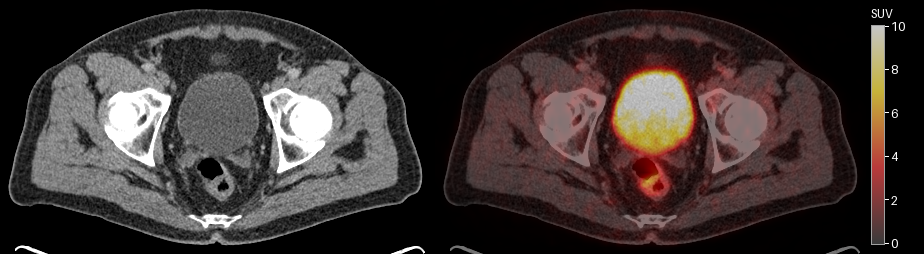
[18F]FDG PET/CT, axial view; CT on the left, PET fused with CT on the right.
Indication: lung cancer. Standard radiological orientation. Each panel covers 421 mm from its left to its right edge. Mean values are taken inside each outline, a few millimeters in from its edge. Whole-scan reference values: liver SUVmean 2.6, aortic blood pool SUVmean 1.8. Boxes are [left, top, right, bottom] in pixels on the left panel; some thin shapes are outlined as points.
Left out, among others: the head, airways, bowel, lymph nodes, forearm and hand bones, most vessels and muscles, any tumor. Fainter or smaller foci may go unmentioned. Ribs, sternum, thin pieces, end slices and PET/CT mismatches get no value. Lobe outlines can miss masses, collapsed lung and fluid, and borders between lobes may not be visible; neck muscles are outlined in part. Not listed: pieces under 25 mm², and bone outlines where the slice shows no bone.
Pelvic level.
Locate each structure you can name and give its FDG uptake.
Urinary bladder, [178, 72, 257, 148], peak above SUV 10, the top of the scale. Left external iliac or femoral artery at [288, 67, 299, 79]. The right external iliac or femoral artery is at [143, 63, 155, 71]. The left external iliac or femoral vein is at [271, 75, 285, 88]. Right external iliac or femoral vein: [156, 71, 170, 85]. The left gluteus maximus is at outline 388,155 395,163 395,174 381,187 317,203 270,222 245,222 248,214 271,195 308,181 365,171, SUVmean 0.6. Right gluteus maximus outline 43,147 69,166 108,172 137,188 159,195 176,206 190,220 190,225 177,227 134,213 93,194 45,187 36,179 37,160: SUVmean 0.6. Left gluteus medius [340, 115, 389, 170]: SUVmean 0.6. The right gluteus medius is at [43, 94, 87, 163], SUVmean 0.8. Left gluteus minimus, outline 354,101 361,103 361,119 355,136 338,154 317,163 342,131, SUVmean 0.8. Right gluteus minimus outline 86,103 102,133 115,144 118,151 106,150 94,142 80,125 79,117: SUVmean 0.9. Left iliopsoas [291, 66, 341, 94]: SUVmean 0.8. Right iliopsoas [97, 57, 155, 88]: SUVmean 0.6. Left hip bone around the acetabulum [263, 89, 324, 173]: SUVmean 1.0. Right ilium and acetabulum, [108, 87, 170, 165], SUVmean 0.9. Sacrum at [191, 215, 239, 227]. Left femur [288, 97, 333, 141]: SUVmean 0.7. Right femur, [109, 102, 136, 130], SUVmean 0.7.
There is increased uptake outside the named organs at [206, 171, 225, 190] (peak SUV 6.5 in this picture).